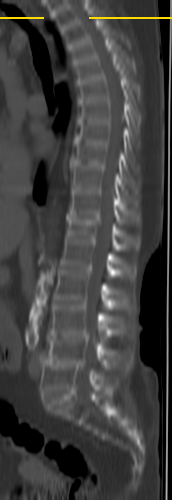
The yellow line on this side view shows where the following axial slice lies.
The line crosses the T2 vertebral body.
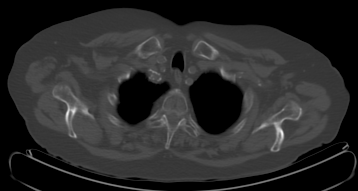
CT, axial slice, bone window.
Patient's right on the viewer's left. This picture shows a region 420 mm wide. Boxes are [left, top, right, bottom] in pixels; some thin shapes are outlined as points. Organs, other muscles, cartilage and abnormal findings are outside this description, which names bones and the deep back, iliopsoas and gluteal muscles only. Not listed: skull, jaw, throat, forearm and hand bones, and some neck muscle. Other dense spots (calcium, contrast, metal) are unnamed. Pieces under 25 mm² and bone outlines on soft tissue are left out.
Labeled structures:
T2 vertebra: [162, 90, 187, 114] and [165, 125, 178, 148]
Part of T3: [178, 118, 195, 136] and [149, 115, 167, 127]
Left 1st rib: [221, 68, 234, 80]
Left 2nd rib: [244, 93, 252, 111]
Left 3rd rib: [232, 120, 244, 133] and [188, 117, 202, 129]
Right 1st rib: [118, 73, 128, 82]
Right 2nd rib: [108, 94, 116, 104]
Right 3rd rib: [109, 115, 120, 126] and [150, 111, 159, 118]
Left clavicle: [195, 41, 220, 58]
Right clavicle: [134, 38, 159, 56]
Left scapula: outline 290,102 297,104 302,109 302,114 296,120 285,119 281,123 284,139 278,150 272,150 275,140 273,126 257,128 266,118
Right scapula: outline 58,85 69,86 73,94 87,105 91,116 82,112 74,115 71,121 74,137 68,133 65,123 67,105 53,96 53,90
Left deep back muscles: [173, 131, 195, 147]
Right deep back muscles: [141, 128, 165, 146]